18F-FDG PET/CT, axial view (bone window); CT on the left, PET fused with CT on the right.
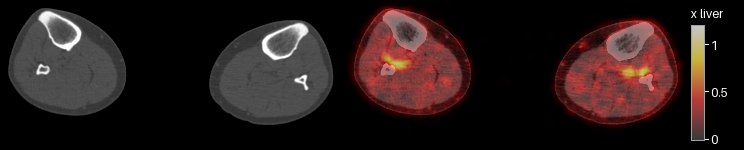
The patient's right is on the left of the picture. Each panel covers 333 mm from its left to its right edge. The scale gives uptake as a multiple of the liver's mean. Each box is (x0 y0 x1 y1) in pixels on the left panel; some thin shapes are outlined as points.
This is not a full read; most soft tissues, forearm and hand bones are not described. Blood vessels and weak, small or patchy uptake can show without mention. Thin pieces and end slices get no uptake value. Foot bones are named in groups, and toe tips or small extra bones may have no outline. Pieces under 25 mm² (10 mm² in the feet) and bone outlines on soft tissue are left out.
Lower legs.
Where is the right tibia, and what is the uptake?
At (38 10 81 51); mean uptake 0.1 times the liver's.
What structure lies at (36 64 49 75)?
Right fibula.
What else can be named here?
Left fibula: (294 74 308 89)
Left tibia: (261 22 308 60); mean uptake 0.1 times the liver's
A focus of increased uptake lies in the right lower leg, next to the right fibula, at (46 61 56 66); peak uptake 1.0 times the liver's mean. Focal uptake in the left lower leg, next to the left fibula, at (295 69 301 75): peak uptake 1.0 times the liver's mean. Blood vessels and other physiologic uptake can look like this, as can disease.